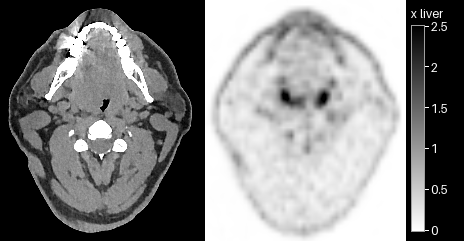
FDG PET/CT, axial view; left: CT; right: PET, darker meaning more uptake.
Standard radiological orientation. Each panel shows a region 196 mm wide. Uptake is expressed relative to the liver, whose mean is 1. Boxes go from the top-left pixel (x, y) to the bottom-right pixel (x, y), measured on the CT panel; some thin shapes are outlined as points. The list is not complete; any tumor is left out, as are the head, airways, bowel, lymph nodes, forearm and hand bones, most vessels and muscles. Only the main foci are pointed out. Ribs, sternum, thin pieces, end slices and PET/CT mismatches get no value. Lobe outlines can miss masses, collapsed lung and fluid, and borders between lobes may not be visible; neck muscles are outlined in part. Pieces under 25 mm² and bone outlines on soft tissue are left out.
Level of the upper cervical spine.
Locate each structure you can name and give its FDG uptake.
Cervical vertebrae (parts of two levels) at (90, 120) to (109, 136) and (107, 134) to (112, 139) and (75, 140) to (86, 151) and (114, 140) to (126, 151) and (90, 149) to (110, 161).
There is a focus of increased uptake at the level of the upper neck, left of the midline, in front of the spine (peak above the display maximum of 2.5 x liver), at (110, 89) to (124, 107). Focal uptake at the level of the upper neck, right of the midline, in front of the spine, at (75, 88) to (99, 106): peak above the display maximum of 2.5 x liver. There is a focus of increased uptake at the level of the upper neck, over 4 cm in front of the spine (up to 1.7 x liver), at (104, 22) to (121, 33). There is a focus of increased uptake at the level of the upper neck, over 4 cm in front of the spine (up to 1.7 x liver), at (73, 24) to (84, 38).